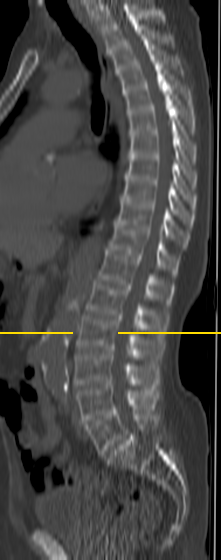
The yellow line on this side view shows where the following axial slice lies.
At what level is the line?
The slice is at L2.
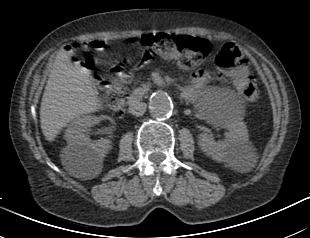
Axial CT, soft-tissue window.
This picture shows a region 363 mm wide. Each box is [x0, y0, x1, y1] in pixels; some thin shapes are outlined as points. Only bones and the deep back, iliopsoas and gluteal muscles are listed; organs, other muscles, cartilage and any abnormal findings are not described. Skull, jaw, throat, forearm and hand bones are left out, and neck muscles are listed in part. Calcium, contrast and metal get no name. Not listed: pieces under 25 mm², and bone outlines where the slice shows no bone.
[{"structure": "part of L1", "location": "[153, 182, 161, 194] and [147, 167, 152, 174]"}, {"structure": "L2 vertebra", "location": "[130, 120, 190, 175]"}, {"structure": "right 11th rib", "location": "[48, 162, 57, 171]"}, {"structure": "left deep back muscles", "location": "[164, 171, 220, 205]"}, {"structure": "right deep back muscles", "location": "[95, 176, 152, 207]"}, {"structure": "left psoas", "location": "[178, 130, 192, 157]"}, {"structure": "right psoas", "location": "[119, 133, 133, 160]"}]